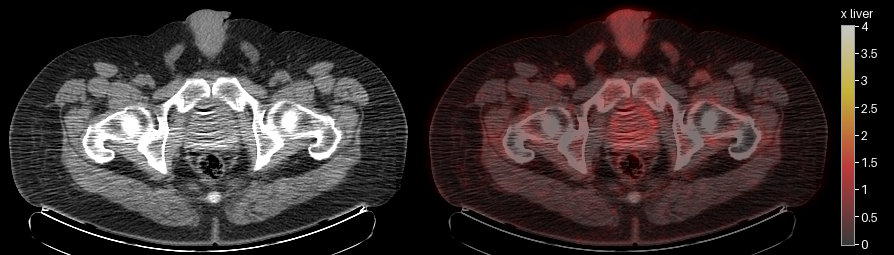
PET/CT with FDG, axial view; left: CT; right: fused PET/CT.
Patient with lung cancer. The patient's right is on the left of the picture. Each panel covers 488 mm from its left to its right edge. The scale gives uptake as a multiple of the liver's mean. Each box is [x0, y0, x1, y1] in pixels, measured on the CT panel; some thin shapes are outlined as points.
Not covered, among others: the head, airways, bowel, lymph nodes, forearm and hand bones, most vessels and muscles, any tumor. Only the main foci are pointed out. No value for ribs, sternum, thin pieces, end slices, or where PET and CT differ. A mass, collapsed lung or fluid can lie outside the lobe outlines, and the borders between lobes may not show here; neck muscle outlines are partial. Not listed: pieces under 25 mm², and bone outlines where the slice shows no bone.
Pelvis.
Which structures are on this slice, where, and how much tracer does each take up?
Urinary bladder: [213, 119, 225, 124]. Left femoral artery at [277, 71, 288, 81]. The right femoral artery is at [135, 75, 144, 84]. Left femoral vein: [268, 76, 276, 85]. Right femoral vein at [144, 76, 154, 87]. Left gluteus maximus, outline 346,151 353,151 355,159 343,177 331,187 259,220 239,223 232,219 230,205 253,185 305,174, mean uptake 0.3 times the liver's. The right gluteus maximus is at [69, 158, 195, 225], mean uptake 0.3 times the liver's. The right gluteus medius is at [68, 128, 81, 148]. Left iliopsoas [280, 80, 316, 106]: mean uptake 0.3 times the liver's. Right iliopsoas, [109, 81, 139, 101], mean uptake 0.4 times the liver's. The left acetabulum, ischium and pubic bone are at outline 222,78 234,78 257,103 262,112 263,124 283,139 282,147 256,170 254,165 257,146 251,106 246,104 243,110 237,110 213,94 214,84, mean uptake 0.5 times the liver's. Right acetabulum, ischium and pubic bone, outline 188,80 203,80 209,91 208,94 198,97 186,111 178,111 174,106 167,111 168,131 163,153 166,171 163,173 151,166 137,147 158,129 158,116 163,112 163,104, mean uptake 0.5 times the liver's. The coccyx or lowest sacrum is at [206, 193, 219, 202]. The left femur is at [267, 101, 340, 158], mean uptake 0.2 times the liver's. The right femur is at [83, 106, 153, 162], mean uptake 0.3 times the liver's.